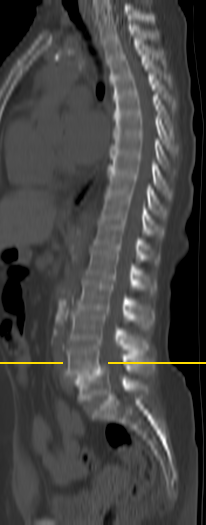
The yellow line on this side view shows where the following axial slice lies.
Level: L4.
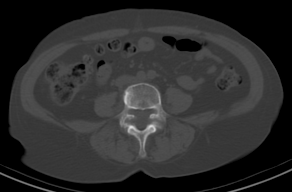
CT, axial slice, bone window.
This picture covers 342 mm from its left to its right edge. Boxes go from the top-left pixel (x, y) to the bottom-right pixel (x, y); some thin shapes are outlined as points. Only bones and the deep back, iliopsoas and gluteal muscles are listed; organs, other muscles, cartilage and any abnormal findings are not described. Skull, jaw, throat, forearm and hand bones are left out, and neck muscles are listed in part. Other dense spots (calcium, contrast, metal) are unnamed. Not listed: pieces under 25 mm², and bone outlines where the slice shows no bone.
[{"structure": "L4", "location": "outline (138, 83) (153, 86) (159, 93) (161, 108) (171, 116) (166, 116) (163, 120) (150, 118) (156, 112) (154, 108) (127, 110) (133, 115) (124, 120) (128, 125) (140, 131) (152, 123) (155, 126) (155, 131) (145, 139) (145, 155) (142, 157) (139, 155) (138, 139) (128, 133) (118, 117) (114, 117) (125, 107) (125, 90)"}, {"structure": "part of L5", "location": "(154, 122) to (159, 126)"}, {"structure": "left paraspinal muscles", "location": "(149, 124) to (193, 160)"}, {"structure": "right paraspinal muscles", "location": "(91, 127) to (137, 161)"}, {"structure": "left psoas muscle", "location": "(166, 88) to (189, 112)"}, {"structure": "right psoas muscle", "location": "(96, 93) to (115, 115)"}]